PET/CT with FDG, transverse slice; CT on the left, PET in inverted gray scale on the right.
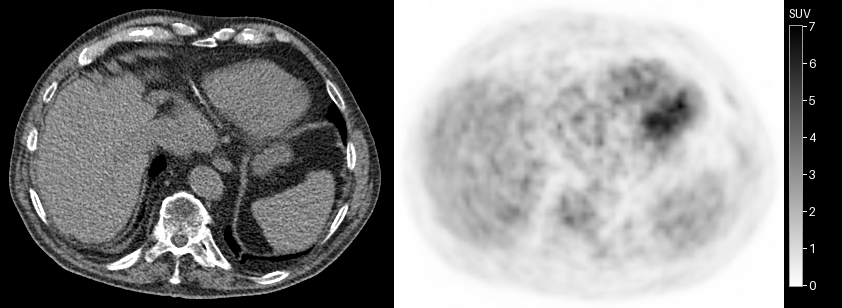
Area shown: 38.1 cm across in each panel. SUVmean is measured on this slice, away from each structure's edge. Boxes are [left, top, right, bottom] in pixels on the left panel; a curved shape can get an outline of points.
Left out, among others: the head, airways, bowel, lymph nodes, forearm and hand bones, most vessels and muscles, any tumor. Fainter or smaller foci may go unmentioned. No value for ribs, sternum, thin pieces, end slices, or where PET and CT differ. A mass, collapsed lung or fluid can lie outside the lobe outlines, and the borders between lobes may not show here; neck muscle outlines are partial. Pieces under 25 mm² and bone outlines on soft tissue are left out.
Level of the lung bases and upper abdomen.
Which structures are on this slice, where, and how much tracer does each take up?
Liver [36, 75, 154, 241]: mean SUV 2.2. Lower lobe of the left lung at outline 227,229 241,251 256,258 301,254 278,261 258,258 254,263 241,263 225,240. Lower lobe of the right lung: [150, 156, 164, 174]. Upper lobe of the left lung: [327, 104, 344, 134]. Spleen [251, 170, 334, 249]: mean SUV 2.0. Stomach with its contents: [253, 145, 291, 174]. Heart muscle [241, 82, 309, 141]: mean SUV 5.2. Right atrium: [173, 99, 203, 134]. Right ventricle, [196, 62, 295, 118], mean SUV 2.7. Aorta [190, 165, 224, 200]: mean SUV 1.7. IVC [147, 118, 187, 155]: mean SUV 1.8. Left paraspinal muscles, [182, 261, 230, 286], mean SUV 0.7. Right paraspinal muscles, [127, 258, 170, 280], mean SUV 0.7. Vertebrae (parts of two levels) [145, 193, 212, 266] and [171, 261, 178, 283]: mean SUV 2.4. The right ribs are at [44, 82, 55, 101] and [28, 130, 37, 151] and [30, 190, 46, 223] and [110, 249, 140, 268]. Left ribs: [327, 82, 344, 109] and [347, 144, 354, 169] and [324, 205, 346, 241] and outline 208,233 230,268 215,264 210,259 203,242 and [255, 272, 287, 283].